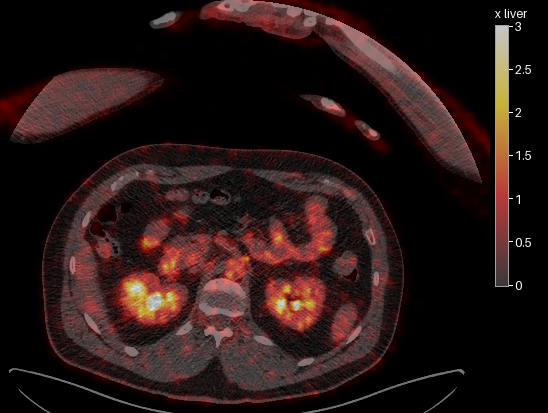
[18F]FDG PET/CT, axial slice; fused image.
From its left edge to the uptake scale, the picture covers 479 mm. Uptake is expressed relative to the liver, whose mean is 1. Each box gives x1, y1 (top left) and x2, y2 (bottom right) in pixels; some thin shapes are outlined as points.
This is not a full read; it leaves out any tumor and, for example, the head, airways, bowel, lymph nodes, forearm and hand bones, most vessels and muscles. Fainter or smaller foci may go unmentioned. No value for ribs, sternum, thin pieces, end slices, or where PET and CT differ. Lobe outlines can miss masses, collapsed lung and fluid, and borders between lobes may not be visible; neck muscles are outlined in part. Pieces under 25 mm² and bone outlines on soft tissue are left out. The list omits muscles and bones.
Abdomen.
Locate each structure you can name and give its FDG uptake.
| Structure | Location | Uptake |
|---|---|---|
| left kidney | x1=266 y1=277 x2=324 y2=328 | mean uptake 1.3 times the liver's |
| right kidney | x1=122 y1=274 x2=187 y2=324 | mean uptake 1.6 times the liver's |
| liver | x1=76 y1=239 x2=123 y2=341 | - |
| pancreas | x1=168 y1=239 x2=209 y2=264 | mean uptake 0.7 times the liver's |
| spleen | x1=329 y1=302 x2=358 y2=342 | mean uptake 0.6 times the liver's |
| aorta | x1=223 y1=259 x2=244 y2=279 | mean uptake 1.1 times the liver's |
| inferior vena cava | x1=190 y1=262 x2=202 y2=272 | - |
On PET there is increased uptake at x1=277 y1=299 x2=285 y2=312 and x1=292 y1=301 x2=301 y2=309, in or next to the left kidney (brightest of these: peak above 3 times the liver's mean, the top of the scale). Increased uptake in or close to the right kidney lies at x1=127 y1=281 x2=144 y2=300, x1=146 y1=293 x2=164 y2=310 and x1=166 y1=293 x2=172 y2=301; highest among them: peak above 3 times the liver's mean, the top of the scale.